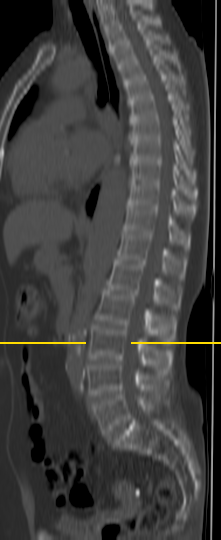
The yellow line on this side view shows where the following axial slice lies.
The slice is at L3.
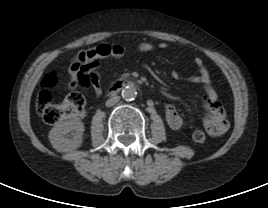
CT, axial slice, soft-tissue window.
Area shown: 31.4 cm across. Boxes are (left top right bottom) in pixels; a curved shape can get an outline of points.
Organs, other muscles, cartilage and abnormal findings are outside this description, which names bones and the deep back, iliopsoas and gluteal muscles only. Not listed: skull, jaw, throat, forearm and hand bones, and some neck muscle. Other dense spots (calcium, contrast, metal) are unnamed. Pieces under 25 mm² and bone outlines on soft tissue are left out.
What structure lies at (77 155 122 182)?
Right deep back muscles.
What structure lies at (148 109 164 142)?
Left psoas.
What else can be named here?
Part of L2: (124 167 130 175)
Left deep back muscles: (133 153 178 183)
L3 vertebra: (93 105 157 155)
Right psoas: (91 112 103 144)